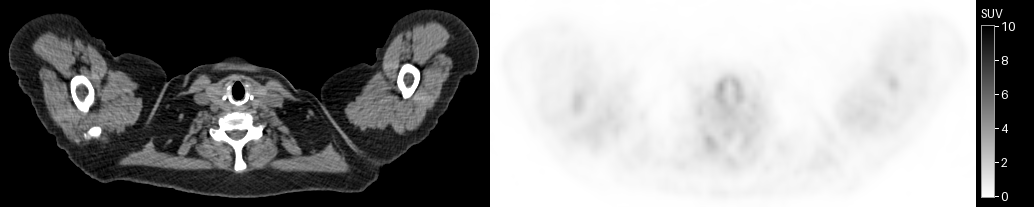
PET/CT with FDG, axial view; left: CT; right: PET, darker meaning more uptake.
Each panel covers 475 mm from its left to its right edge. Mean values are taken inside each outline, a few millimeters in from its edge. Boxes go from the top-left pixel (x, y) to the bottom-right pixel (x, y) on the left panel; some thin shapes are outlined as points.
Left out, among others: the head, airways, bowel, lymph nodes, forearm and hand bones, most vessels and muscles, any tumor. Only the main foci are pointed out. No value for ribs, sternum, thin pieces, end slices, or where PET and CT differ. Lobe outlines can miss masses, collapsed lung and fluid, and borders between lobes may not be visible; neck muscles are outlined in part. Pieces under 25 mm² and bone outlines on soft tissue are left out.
Level of the lower cervical spine.
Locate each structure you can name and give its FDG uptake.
Structures:
- Left thyroid lobe: (253, 98) to (259, 107) and (255, 89) to (262, 96)
- Right thyroid lobe: (213, 96) to (221, 105)
- Left deep back muscles (part): (247, 141) to (273, 164); SUVmean 1.1
- Right deep back muscles (part): (200, 142) to (229, 163); SUVmean 1.3
- Left humerus: (398, 64) to (419, 98); SUVmean 1.1
- Right humerus: (71, 75) to (93, 113); SUVmean 1.1
- Right scapula: (86, 127) to (100, 138)
- Cervical vertebrae (parts of two levels): (225, 113) to (243, 120) and outline (247, 114) (253, 127) (263, 125) (263, 129) (259, 137) (250, 138) (241, 147) (239, 153) (246, 166) (236, 169) (233, 145) (223, 138) (214, 138) (210, 128) (219, 130) (219, 119) (224, 119) (225, 124) (236, 125)